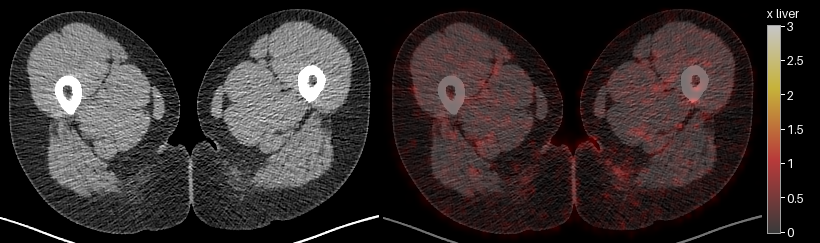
PET/CT with FDG, axial slice; left: CT; right: fused PET/CT.
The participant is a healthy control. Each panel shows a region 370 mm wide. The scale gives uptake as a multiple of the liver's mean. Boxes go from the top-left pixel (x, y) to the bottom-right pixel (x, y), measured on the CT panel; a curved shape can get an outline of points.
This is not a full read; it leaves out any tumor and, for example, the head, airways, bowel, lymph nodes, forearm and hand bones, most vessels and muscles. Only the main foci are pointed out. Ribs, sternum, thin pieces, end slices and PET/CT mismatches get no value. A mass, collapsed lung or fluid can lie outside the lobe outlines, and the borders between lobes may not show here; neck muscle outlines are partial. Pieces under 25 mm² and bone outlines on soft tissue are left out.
Upper thighs.
| Structure | Location | Uptake |
|---|---|---|
| left gluteus maximus | (263, 120) to (328, 186) | mean uptake 0.1 times the liver's |
| right gluteus maximus | (50, 130) to (111, 190) | mean uptake 0.2 times the liver's |
| left femur | (298, 64) to (325, 102) | mean uptake 0.2 times the liver's |
| right femur | (55, 74) to (81, 114) | mean uptake 0.2 times the liver's |